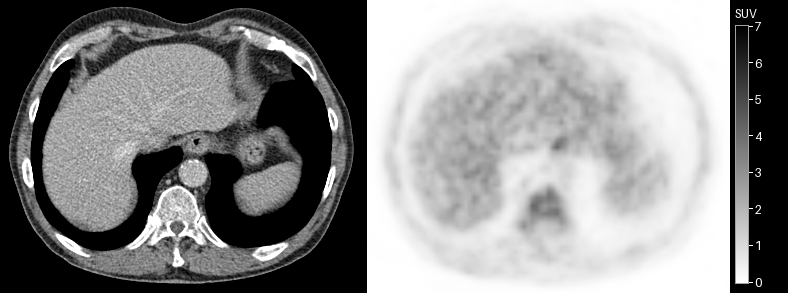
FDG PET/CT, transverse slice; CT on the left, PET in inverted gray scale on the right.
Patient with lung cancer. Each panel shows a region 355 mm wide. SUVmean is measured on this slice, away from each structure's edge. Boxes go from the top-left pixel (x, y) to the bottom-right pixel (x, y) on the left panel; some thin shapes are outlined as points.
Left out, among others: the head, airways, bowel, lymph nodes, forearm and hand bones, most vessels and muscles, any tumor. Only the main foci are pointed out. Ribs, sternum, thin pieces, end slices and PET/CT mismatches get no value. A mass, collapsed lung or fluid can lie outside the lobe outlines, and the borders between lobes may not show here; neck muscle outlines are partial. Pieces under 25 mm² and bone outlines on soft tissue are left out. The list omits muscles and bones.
Level of the lung bases and upper abdomen.
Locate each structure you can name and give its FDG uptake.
On this slice:
- Liver: (41, 43) to (237, 230); SUVmean 2.1
- Left lower lobe: (206, 79) to (331, 245); SUVmean 0.3, well below the liver
- Right lower lobe: outline (64, 71) (65, 84) (40, 139) (39, 175) (49, 204) (72, 228) (86, 234) (108, 233) (119, 228) (134, 215) (140, 202) (135, 162) (140, 157) (172, 148) (179, 148) (182, 152) (179, 162) (160, 176) (139, 233) (117, 247) (90, 248) (80, 244) (55, 227) (38, 202) (30, 153) (33, 125) (47, 83) (53, 74); SUVmean 0.5, well below the liver
- Right middle lobe: (55, 60) to (71, 73)
- Left upper lobe: (294, 66) to (310, 81)
- Spleen: (235, 162) to (299, 212); SUVmean 1.9, similar to the liver
- Stomach: (235, 134) to (265, 164) and (237, 103) to (246, 115); SUVmean 2.5, above the liver
- Aorta: (178, 160) to (208, 185); SUVmean 1.0, below the liver
- Inferior vena cava: (132, 132) to (162, 150); SUVmean 1.4, below the liver